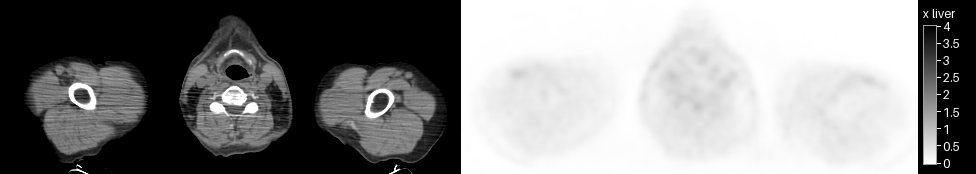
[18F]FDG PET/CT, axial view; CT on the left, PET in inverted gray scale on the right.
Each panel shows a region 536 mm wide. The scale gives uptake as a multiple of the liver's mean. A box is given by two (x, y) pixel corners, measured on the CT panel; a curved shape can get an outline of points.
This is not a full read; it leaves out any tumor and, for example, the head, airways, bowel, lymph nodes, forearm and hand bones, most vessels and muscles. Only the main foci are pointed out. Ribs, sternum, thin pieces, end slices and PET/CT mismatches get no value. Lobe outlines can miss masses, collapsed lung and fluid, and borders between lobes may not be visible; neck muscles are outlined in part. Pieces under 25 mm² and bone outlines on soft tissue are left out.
Level of the middle cervical spine.
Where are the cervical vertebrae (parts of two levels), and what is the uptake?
At (212, 86)-(256, 104) and (211, 102)-(223, 108) and (246, 102)-(256, 110) and (210, 106)-(225, 112) and (245, 109)-(254, 112); mean uptake 0.6 times the liver's.
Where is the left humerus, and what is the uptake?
At (366, 89)-(393, 117); mean uptake 0.3 times the liver's.
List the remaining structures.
Left deep back muscles (part): (243, 119)-(253, 130)
Right humerus: (68, 83)-(95, 109); mean uptake 0.4 times the liver's